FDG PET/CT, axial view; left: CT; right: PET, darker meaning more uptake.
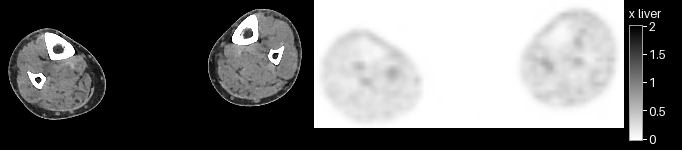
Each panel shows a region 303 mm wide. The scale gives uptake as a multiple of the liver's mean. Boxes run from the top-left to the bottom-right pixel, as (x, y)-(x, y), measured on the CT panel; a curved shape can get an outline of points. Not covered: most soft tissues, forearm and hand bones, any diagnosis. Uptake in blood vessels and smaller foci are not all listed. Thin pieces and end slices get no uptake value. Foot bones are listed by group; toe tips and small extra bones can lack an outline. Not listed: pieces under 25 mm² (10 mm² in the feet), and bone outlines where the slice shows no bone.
The slice passes through the lower legs.
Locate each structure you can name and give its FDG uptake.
[{"structure": "left fibula", "location": "(269, 46)-(284, 63)"}, {"structure": "right fibula", "location": "(27, 71)-(45, 88)"}, {"structure": "left tibia", "location": "(232, 14)-(258, 45)", "uptake": "mean uptake 0.1 times the liver's"}, {"structure": "right tibia", "location": "(44, 32)-(74, 59)", "uptake": "mean uptake 0.1 times the liver's"}]